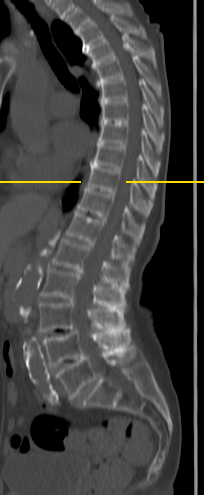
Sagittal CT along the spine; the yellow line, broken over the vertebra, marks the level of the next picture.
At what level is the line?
The line runs through the body of T10.
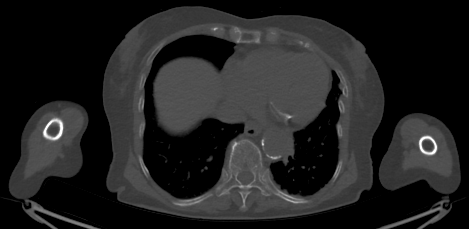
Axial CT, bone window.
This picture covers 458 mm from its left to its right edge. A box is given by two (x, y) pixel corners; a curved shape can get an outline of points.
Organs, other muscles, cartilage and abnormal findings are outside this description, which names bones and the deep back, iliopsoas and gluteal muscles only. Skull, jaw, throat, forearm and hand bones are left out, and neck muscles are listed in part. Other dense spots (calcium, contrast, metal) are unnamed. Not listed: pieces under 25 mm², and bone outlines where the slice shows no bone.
Part of T9: (239, 191)-(249, 202). T10 vertebra: (217, 140)-(270, 195). Left 5th rib at (337, 72)-(345, 84). The left 6th rib is at (341, 85)-(347, 97). Left 7th rib: (339, 101)-(344, 112). The left 8th rib is at (337, 125)-(341, 137). Left 9th rib at (332, 163)-(341, 182). Left 10th rib: (263, 170)-(304, 202). The right 5th rib is at (147, 47)-(159, 64). The right 6th rib is at (140, 77)-(144, 89). Right 7th rib at (138, 98)-(143, 111). Right 8th rib: (139, 124)-(143, 137). Right 9th rib at (139, 158)-(148, 177). Right 10th rib: (175, 191)-(212, 205) and (214, 171)-(227, 192). The sternum is at (235, 30)-(261, 42). Left humerus: (418, 135)-(437, 155). The right humerus is at (43, 117)-(63, 141). Left deep back muscles at (248, 192)-(284, 209). The right deep back muscles are at (206, 192)-(239, 208).